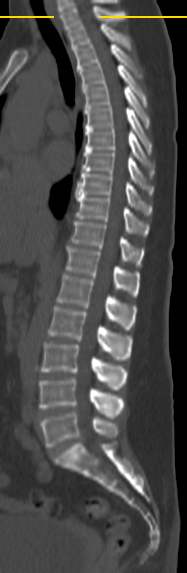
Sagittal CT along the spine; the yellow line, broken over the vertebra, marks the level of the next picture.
Level: T1.
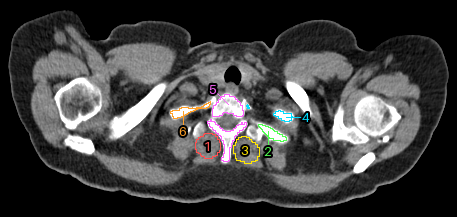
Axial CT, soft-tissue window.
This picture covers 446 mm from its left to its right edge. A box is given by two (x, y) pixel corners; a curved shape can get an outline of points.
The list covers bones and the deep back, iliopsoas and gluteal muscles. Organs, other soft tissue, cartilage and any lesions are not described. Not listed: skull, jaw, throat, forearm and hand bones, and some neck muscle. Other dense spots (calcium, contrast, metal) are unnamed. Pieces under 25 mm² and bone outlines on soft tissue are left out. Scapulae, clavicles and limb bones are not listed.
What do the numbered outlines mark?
1: right deep back muscles
2: left 2nd rib
3: left deep back muscles
4: left 1st rib
5: T1 vertebra
6: right 1st rib
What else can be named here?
Part of T2: (247, 127)-(260, 140) and (193, 124)-(203, 135)